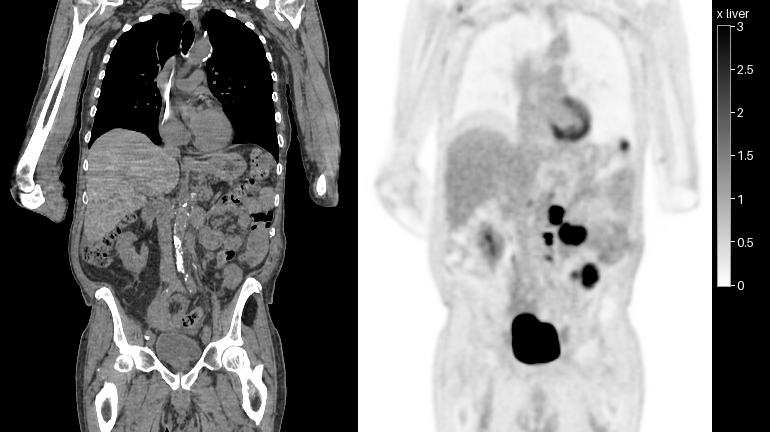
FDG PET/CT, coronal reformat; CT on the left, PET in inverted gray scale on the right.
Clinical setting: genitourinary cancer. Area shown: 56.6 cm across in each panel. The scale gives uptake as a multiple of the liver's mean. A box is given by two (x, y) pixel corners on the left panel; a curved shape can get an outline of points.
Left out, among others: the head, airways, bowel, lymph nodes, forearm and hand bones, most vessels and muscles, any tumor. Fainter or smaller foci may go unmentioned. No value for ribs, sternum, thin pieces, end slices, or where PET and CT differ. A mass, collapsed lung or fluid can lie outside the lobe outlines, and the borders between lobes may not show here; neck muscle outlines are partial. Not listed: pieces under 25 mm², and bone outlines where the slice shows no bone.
The plane lies in the middle of the trunk.
The urinary bladder is at (156, 334)-(200, 365), peak above 3 times the liver's mean, the top of the scale. The right kidney is at (115, 233)-(147, 273). Liver, (84, 130)-(178, 244), mean uptake on this slice 1.0 times the whole liver's mean. The left lower lobe is at (233, 110)-(278, 162), mean uptake 0.2 times the liver's away from the focus. Right lower lobe, (89, 116)-(160, 147), mean uptake 0.4 times the liver's. Right middle lobe (96, 92)-(160, 128): mean uptake 0.2 times the liver's. Left upper lobe, (202, 12)-(272, 128), mean uptake 0.2 times the liver's. The right upper lobe is at (101, 15)-(183, 94), mean uptake 0.2 times the liver's. Pancreas (199, 186)-(212, 200): mean uptake 0.7 times the liver's. The spleen is at (259, 187)-(273, 211), mean uptake 1.0 times the liver's. Stomach (189, 154)-(245, 181): mean uptake 0.7 times the liver's. Myocardium outline (209, 105) (216, 105) (222, 108) (232, 122) (232, 138) (225, 147) (219, 150) (200, 150) (194, 143) (195, 135) (200, 143) (204, 145) (221, 144) (226, 137) (227, 127) (224, 120) (213, 110) (207, 109): mean uptake 1.4 times the liver's. Left atrium, (190, 107)-(205, 132), mean uptake 1.2 times the liver's. Right atrium, (157, 104)-(187, 144), mean uptake 0.8 times the liver's. The left ventricle is at (196, 110)-(226, 144), mean uptake 1.6 times the liver's. Aorta, (174, 193)-(186, 245) and (187, 42)-(211, 65) and (180, 105)-(189, 115) and (178, 258)-(179, 266), mean uptake 0.9 times the liver's. Left common iliac artery, (183, 271)-(196, 292), mean uptake 0.8 times the liver's. The left iliac artery is at (204, 325)-(211, 333). Right iliac artery at outline (175, 278) (175, 285) (173, 286) (173, 289) (171, 290) (167, 298) (162, 301) (159, 298) (160, 294). Right external iliac artery at (145, 329)-(150, 339). Left external iliac or femoral vein at (201, 332)-(209, 345). Left common iliac vein: (175, 283)-(180, 289). Right external iliac or femoral vein at (146, 334)-(155, 346). The inferior vena cava is at (156, 189)-(173, 273) and (164, 144)-(179, 163), mean uptake 0.9 times the liver's. Portal and splenic vein at (203, 183)-(207, 186). The pulmonary artery is at (175, 70)-(203, 90), mean uptake 0.9 times the liver's. Left gluteus medius (255, 296)-(269, 352): mean uptake 0.4 times the liver's. Right gluteus medius (87, 313)-(102, 362): mean uptake 0.3 times the liver's. The left gluteus minimus is at outline (244, 325) (245, 327) (250, 328) (252, 337) (258, 349) (257, 352) (245, 337) (243, 331), mean uptake 0.4 times the liver's. Right gluteus minimus, (101, 302)-(111, 353), mean uptake 0.3 times the liver's. Left iliopsoas, (213, 290)-(240, 339), mean uptake 0.5 times the liver's. Right iliopsoas, (118, 306)-(142, 345) and (118, 379)-(126, 396), mean uptake 0.5 times the liver's. Left hip bone outline (247, 278) (254, 278) (260, 284) (261, 289) (258, 292) (252, 292) (245, 299) (240, 316) (241, 345) (227, 346) (221, 354) (220, 367) (207, 368) (204, 365) (198, 370) (196, 378) (189, 389) (184, 389) (181, 386) (181, 376) (189, 372) (197, 364) (209, 343) (215, 343) (227, 336): mean uptake 0.5 times the liver's. The right ilium, acetabulum and pubic bone are at outline (103, 287) (108, 288) (110, 291) (127, 345) (140, 347) (141, 349) (146, 347) (154, 353) (155, 358) (169, 372) (178, 376) (176, 389) (172, 389) (157, 369) (143, 371) (136, 367) (133, 358) (131, 359) (126, 352) (121, 352) (113, 337) (114, 322) (109, 305) (104, 299) (96, 296) (97, 291), mean uptake 0.5 times the liver's. The left femur is at (222, 347)-(267, 424), mean uptake 0.4 times the liver's. Right femur (96, 382)-(117, 431) and (114, 354)-(132, 372): mean uptake 0.3 times the liver's. Left humerus, (274, 0)-(304, 28) and (316, 174)-(325, 195), mean uptake 0.4 times the liver's. The right humerus is at outline (73, 0) (101, 0) (101, 3) (98, 11) (85, 23) (53, 122) (31, 174) (34, 188) (30, 192) (24, 192) (18, 184) (17, 168) (31, 140) (51, 85) (72, 36) (74, 30), mean uptake 0.3 times the liver's. Left scapula (256, 0)-(268, 9) and (274, 9)-(283, 20): mean uptake 0.5 times the liver's. Right scapula, (99, 0)-(122, 14), mean uptake 0.5 times the liver's. The vertebrae (parts of two levels) are at (182, 0)-(200, 3) and (186, 4)-(195, 8). The right ribs are at (139, 16)-(150, 21) and (122, 25)-(130, 31) and (110, 40)-(115, 46) and (103, 54)-(108, 62) and (99, 72)-(104, 80) and (94, 88)-(99, 97) and (91, 107)-(96, 116) and (86, 132)-(90, 143) and (84, 161)-(87, 170) and (82, 192)-(87, 203). The left ribs are at (226, 10)-(235, 17) and (245, 23)-(253, 28) and (259, 37)-(265, 43) and (266, 53)-(271, 61) and (272, 72)-(275, 80) and (273, 92)-(276, 100) and (275, 113)-(279, 122) and (277, 135)-(282, 145) and (277, 164)-(281, 173) and (274, 195)-(278, 205).
Increased uptake in or close to the urinary bladder lies at (154, 313)-(202, 364); peak above 3 times the liver's mean, the top of the scale. Increased uptake in or close to the right kidney lies at (127, 236)-(133, 241); peak uptake 2.3 times the liver's mean. The bladder's uptake reaches beyond its CT outline.
A focus of increased uptake lies in the left lower lobe, at (262, 141)-(270, 151); peak uptake 2.4 times the liver's mean.
Further areas of uptake in the abdomen or pelvis: (190, 205)-(228, 245), (221, 264)-(239, 287), (185, 233)-(194, 245) and (215, 272)-(219, 276); brightest of these: peak above 3 times the liver's mean, the top of the scale.